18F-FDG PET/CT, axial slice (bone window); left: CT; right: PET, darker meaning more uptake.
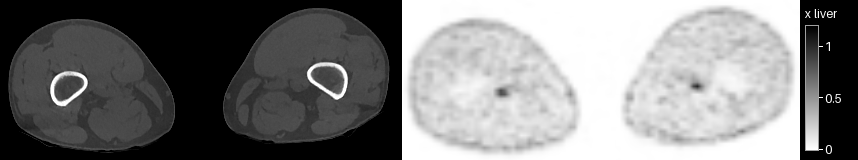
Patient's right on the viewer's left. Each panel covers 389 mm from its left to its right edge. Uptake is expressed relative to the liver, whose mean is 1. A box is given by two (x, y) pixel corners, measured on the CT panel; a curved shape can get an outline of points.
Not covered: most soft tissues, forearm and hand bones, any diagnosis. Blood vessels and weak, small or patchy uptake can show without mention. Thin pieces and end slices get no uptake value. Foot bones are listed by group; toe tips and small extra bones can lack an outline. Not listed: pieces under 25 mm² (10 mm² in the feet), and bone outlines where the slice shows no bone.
Thigh level.
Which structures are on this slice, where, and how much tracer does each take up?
| Structure | Location | Uptake |
|---|---|---|
| left femur | (306, 61)-(348, 98) | about 0.1 x liver |
| right femur | (50, 69)-(87, 106) | about 0.1 x liver |